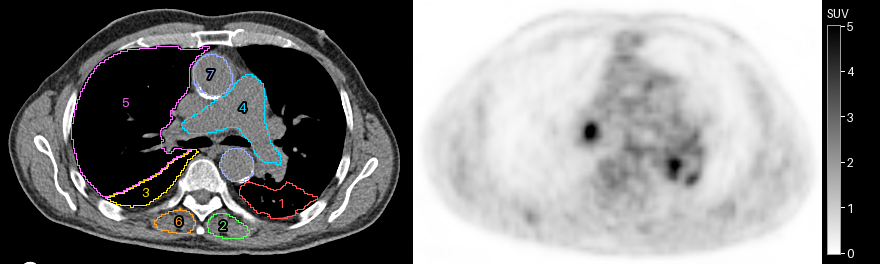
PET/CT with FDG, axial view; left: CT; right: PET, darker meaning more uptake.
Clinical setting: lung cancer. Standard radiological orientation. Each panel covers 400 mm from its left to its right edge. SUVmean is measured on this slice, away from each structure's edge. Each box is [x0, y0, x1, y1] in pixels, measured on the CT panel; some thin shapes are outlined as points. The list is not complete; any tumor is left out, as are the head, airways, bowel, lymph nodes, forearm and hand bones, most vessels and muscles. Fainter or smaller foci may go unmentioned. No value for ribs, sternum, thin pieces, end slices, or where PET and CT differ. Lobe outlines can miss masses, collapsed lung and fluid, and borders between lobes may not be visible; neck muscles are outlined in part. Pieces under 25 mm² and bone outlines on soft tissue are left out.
The slice passes through the chest.
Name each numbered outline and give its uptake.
1: lower lobe of the left lung, mean SUV 0.9
2: left paraspinal muscles, mean SUV 1.2
3: lower lobe of the right lung, mean SUV 0.8
4: pulmonary artery, mean SUV 1.8
5: upper lobe of the right lung, mean SUV 0.4
6: right paraspinal muscles, mean SUV 1.1
7: aorta, mean SUV 1.8
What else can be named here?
Upper lobe of the left lung: [241, 45, 344, 196]; mean SUV 0.5
Left scapula: outline 371,158 377,160 375,168 354,184 344,209 330,220 331,214 343,203 347,189
Right scapula: outline 36,136 41,136 47,141 56,164 58,185 69,196 74,208 57,189 54,165 50,157 36,146 34,142
Sternum: [194, 30, 234, 46]
Vertebrae (parts of three levels): [184, 160, 221, 192] and [211, 197, 220, 202] and [184, 200, 221, 219] and [197, 226, 203, 233]; mean SUV 2.2
Right ribs: [119, 39, 147, 50] and [64, 94, 75, 141] and [71, 171, 87, 196] and [156, 186, 185, 210] and [100, 200, 124, 219]
Left ribs: [284, 40, 293, 47] and [341, 93, 352, 128] and [336, 159, 349, 184] and outline 224,185 233,201 252,217 249,221 233,211 223,201 220,189 and outline 316,202 324,203 323,209 317,215 304,224 290,227 298,223 301,219 301,213
There is a focus of increased uptake in the chest, right of the midline, next to the pulmonary artery and the upper lobe of the right lung (peak above the display maximum of SUV 5), at [171, 123, 183, 140]. Focal uptake in the chest, left of the midline, next to the pulmonary artery and the aorta, at [256, 159, 266, 177]: peak above the display maximum of SUV 5. Focal uptake in the left lung field, in or next to the upper lobe of the left lung, at [276, 176, 282, 182]: SUV up to 3.9 here.